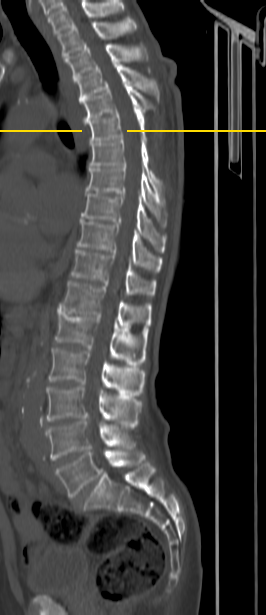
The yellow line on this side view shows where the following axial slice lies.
Level: T6.
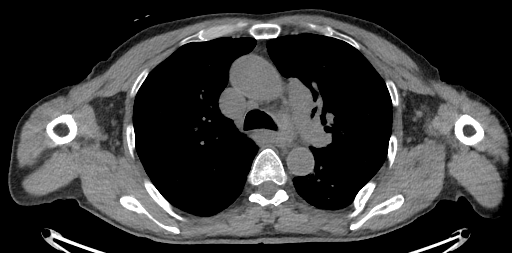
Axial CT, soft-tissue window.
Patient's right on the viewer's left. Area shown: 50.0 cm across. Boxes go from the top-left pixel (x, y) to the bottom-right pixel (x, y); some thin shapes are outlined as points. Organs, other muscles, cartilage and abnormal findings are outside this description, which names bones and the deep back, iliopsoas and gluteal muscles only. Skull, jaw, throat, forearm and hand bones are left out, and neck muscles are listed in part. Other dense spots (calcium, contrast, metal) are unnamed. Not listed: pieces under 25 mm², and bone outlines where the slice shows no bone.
[{"structure": "T6", "location": "(250, 149) to (284, 184) and (249, 192) to (287, 204)"}, {"structure": "left rib 3", "location": "(331, 32) to (359, 49)"}, {"structure": "left rib 4", "location": "(387, 82) to (397, 106)"}, {"structure": "left rib 5", "location": "(388, 138) to (395, 165)"}, {"structure": "left rib 6", "location": "(349, 184) to (372, 216)"}, {"structure": "right rib 3", "location": "(180, 33) to (199, 45)"}, {"structure": "right rib 4", "location": "(131, 73) to (146, 96)"}, {"structure": "right rib 5", "location": "(128, 127) to (134, 156)"}, {"structure": "right rib 6", "location": "(146, 184) to (182, 219)"}, {"structure": "sternum", "location": "(250, 24) to (279, 38)"}, {"structure": "left humerus", "location": "(455, 114) to (483, 144)"}, {"structure": "right humerus", "location": "(47, 114) to (76, 143)"}, {"structure": "left scapula", "location": "outline (396, 195) (402, 197) (400, 205) (383, 213) (376, 213) (356, 228) (351, 228) (352, 224) (365, 217) (377, 205)"}, {"structure": "right scapula", "location": "outline (124, 196) (134, 198) (155, 220) (163, 225) (173, 226) (178, 231) (168, 230) (145, 213) (125, 207) (121, 202)"}, {"structure": "left paraspinal muscles", "location": "(274, 205) to (304, 226)"}, {"structure": "right paraspinal muscles", "location": "(232, 205) to (264, 227)"}]